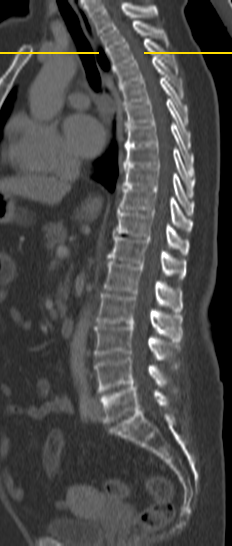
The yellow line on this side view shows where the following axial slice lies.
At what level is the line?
The line runs through the body of T3.
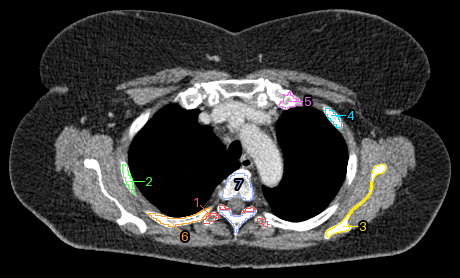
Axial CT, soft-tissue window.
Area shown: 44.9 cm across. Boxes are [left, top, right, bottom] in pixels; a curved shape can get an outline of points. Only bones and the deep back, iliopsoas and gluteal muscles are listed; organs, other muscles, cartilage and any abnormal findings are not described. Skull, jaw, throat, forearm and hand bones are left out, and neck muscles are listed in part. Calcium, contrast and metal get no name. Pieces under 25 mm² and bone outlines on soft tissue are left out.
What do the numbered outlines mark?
1: T4 vertebra
2: right 3rd rib
3: left scapula
4: left 2nd rib
5: left 1st rib
6: right 4th rib
7: T3 vertebra
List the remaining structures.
Left 3rd rib: [347, 155, 355, 183]
Left 4th rib: outline 331,207 335,209 321,223 301,231 272,225 263,214 266,212 283,221 302,222
Right 1st rib: [176, 88, 196, 109]
Right 2nd rib: [129, 115, 147, 137]
Sternum: [212, 79, 264, 96]
Left clavicle: [258, 95, 266, 104]
Right clavicle: [208, 93, 218, 102]
Right scapula: outline 87,159 95,160 98,164 104,190 128,213 144,223 145,228 142,231 133,223 118,222 121,211 102,191 96,171 85,166
Left deep back muscles: [242, 221, 270, 240]
Right deep back muscles: [199, 219, 230, 238]